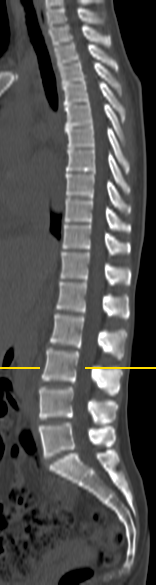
Sagittal CT along the spine; the yellow line, broken over the vertebra, marks the level of the next picture.
The slice is at L3.
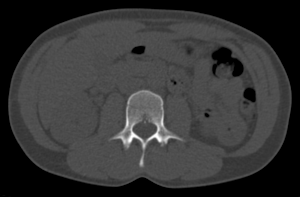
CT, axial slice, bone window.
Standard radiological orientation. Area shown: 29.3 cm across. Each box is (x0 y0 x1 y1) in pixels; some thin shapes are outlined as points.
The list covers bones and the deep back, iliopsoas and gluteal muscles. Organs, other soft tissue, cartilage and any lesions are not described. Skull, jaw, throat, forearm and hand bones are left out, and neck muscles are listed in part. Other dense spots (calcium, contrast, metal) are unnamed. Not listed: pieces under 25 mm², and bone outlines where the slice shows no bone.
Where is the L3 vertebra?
Outline 139,91 149,91 161,98 164,128 183,140 170,137 165,143 152,139 143,151 137,139 132,139 126,148 120,139 109,140 126,125 127,100 and (139 154 143 166).
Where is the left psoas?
At (168 96 190 132).
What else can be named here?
Right deep back muscles: (72 142 139 177)
Right psoas: (100 95 122 132)
Left deep back muscles: (148 142 216 178)